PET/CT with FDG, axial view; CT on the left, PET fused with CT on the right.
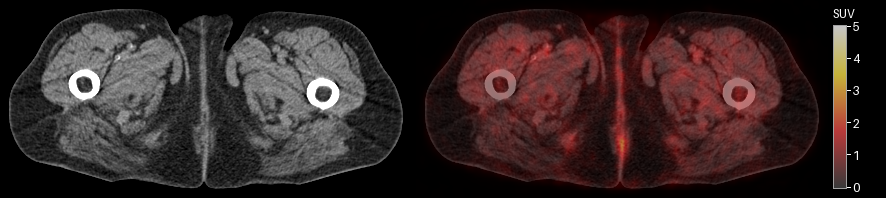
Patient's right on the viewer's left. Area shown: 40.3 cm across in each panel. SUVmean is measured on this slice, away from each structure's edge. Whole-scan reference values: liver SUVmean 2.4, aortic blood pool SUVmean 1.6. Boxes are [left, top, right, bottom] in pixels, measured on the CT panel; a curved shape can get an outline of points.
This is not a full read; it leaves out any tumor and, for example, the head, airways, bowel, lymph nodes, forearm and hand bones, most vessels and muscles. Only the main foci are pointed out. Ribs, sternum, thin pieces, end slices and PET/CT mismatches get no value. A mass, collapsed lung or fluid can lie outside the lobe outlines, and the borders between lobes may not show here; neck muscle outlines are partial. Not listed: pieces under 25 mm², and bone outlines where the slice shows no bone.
Upper thighs.
Structures:
Left gluteus maximus: [280, 119, 345, 167]; SUVmean 0.6
Right gluteus maximus: [63, 113, 124, 161]; SUVmean 0.5
Left femur: [307, 77, 339, 109]; SUVmean 1.0
Right femur: [68, 69, 99, 99]; SUVmean 0.7